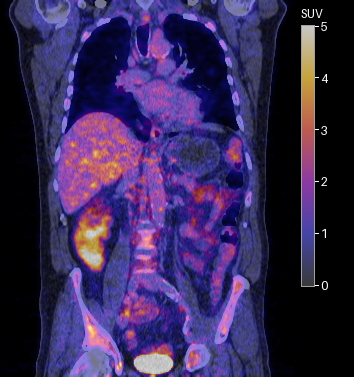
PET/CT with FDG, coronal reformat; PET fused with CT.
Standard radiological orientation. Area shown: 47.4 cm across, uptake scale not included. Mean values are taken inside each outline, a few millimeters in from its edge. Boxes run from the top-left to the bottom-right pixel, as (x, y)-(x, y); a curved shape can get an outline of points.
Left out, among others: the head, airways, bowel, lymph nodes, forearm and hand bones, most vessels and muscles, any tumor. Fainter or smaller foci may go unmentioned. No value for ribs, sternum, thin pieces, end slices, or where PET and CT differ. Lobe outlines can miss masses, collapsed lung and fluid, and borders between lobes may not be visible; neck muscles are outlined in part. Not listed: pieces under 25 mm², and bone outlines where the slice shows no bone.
The plane lies in the middle of the trunk.
Structures:
- Urinary bladder: (134, 356)-(172, 372); peak above SUV 5, the top of the scale
- Liver: (57, 113)-(133, 213) and (137, 143)-(142, 153); SUVmean 2.4
- Left lower lobe: (206, 118)-(238, 128) and (170, 133)-(175, 136)
- Right lower lobe: (66, 88)-(136, 130) and (137, 118)-(149, 140); SUVmean 0.7, well below the liver
- Right middle lobe: (74, 81)-(123, 95)
- Left upper lobe: (165, 15)-(236, 123); SUVmean 0.5, well below the liver
- Right upper lobe: (73, 19)-(129, 85); SUVmean 0.5, well below the liver
- Pancreas: (177, 176)-(194, 192); SUVmean 1.8, below the liver
- Stomach: (164, 135)-(219, 177); SUVmean 0.7, well below the liver
- Myocardium: (172, 92)-(201, 128); SUVmean 1.6, below the liver
- Left atrium: (137, 81)-(180, 115); SUVmean 1.7, below the liver
- Right atrium: (142, 109)-(145, 113)
- Left ventricle: (175, 99)-(186, 115)
- Aorta: (146, 156)-(166, 226) and (150, 39)-(168, 55); SUVmean 1.9, below the liver
- Left iliac or femoral artery: outline (154, 272) (166, 279) (180, 296) (180, 303) (188, 315) (190, 323) (186, 333) (182, 331) (186, 318) (184, 309) (178, 301) (159, 288); SUVmean 1.3, below the liver
- Right iliac or femoral artery: (123, 296)-(130, 303) and (116, 315)-(121, 323)
- Left iliac or femoral vein: (142, 278)-(156, 290) and (184, 332)-(192, 342); SUVmean 1.5, below the liver
- Right iliac or femoral vein: (128, 274)-(138, 295) and (120, 313)-(127, 329); SUVmean 1.3, below the liver
- Inferior vena cava: (122, 139)-(139, 187) and (141, 111)-(149, 117) and (139, 124)-(142, 128); SUVmean 2.1, similar to the liver
- Portal and splenic vein: (171, 174)-(176, 181)
- Pulmonary artery: (124, 69)-(149, 83) and (157, 60)-(171, 74); SUVmean 1.5, below the liver
- Left gluteus medius: (242, 298)-(253, 340); SUVmean 0.7
- Right gluteus medius: (48, 281)-(72, 368); SUVmean 0.8
- Left gluteus minimus: (231, 306)-(246, 348); SUVmean 0.7
- Right gluteus minimus: (68, 300)-(83, 355); SUVmean 1.0
- Left iliopsoas: outline (179, 276) (188, 281) (194, 294) (199, 314) (202, 317) (214, 315) (222, 307) (226, 294) (230, 289) (227, 307) (213, 334) (214, 346) (220, 347) (227, 354) (230, 362) (228, 376) (214, 376) (208, 347) (203, 342) (197, 342) (193, 338) (190, 317) (181, 303) (181, 291) (178, 284); SUVmean 0.8
- Right iliopsoas: (83, 238)-(127, 331); SUVmean 0.8
- Left hip bone: outline (236, 276) (246, 279) (249, 286) (239, 294) (235, 302) (232, 320) (226, 337) (221, 342) (216, 342) (218, 326) (231, 299) and (184, 343)-(208, 370); SUVmean 2.0
- Right hip bone: outline (73, 268) (78, 268) (80, 272) (79, 292) (84, 307) (116, 345) (121, 366) (119, 374) (115, 372) (113, 361) (98, 353) (85, 353) (82, 348) (82, 341) (85, 338) (85, 326) (82, 320) (82, 311) (74, 292) (73, 279) (70, 277) (70, 272); SUVmean 2.1
- Left clavicle: (188, 0)-(197, 5)
- Right clavicle: (95, 0)-(105, 7)
- Right femur: (68, 351)-(110, 376); SUVmean 0.8
- Left humerus: (223, 0)-(253, 16); SUVmean 0.6
- Right humerus: (35, 0)-(69, 23); SUVmean 0.6
- Left scapula: (211, 0)-(214, 3)
- Right scapula: (78, 0)-(84, 7) and (56, 19)-(66, 27)
- Vertebrae (parts of four levels): (137, 0)-(142, 1) and (138, 0)-(151, 8) and (138, 229)-(151, 248) and (138, 255)-(147, 258) and (143, 270)-(147, 271)
- Right ribs: (97, 19)-(109, 25) and (81, 32)-(89, 40) and (73, 54)-(77, 65) and (69, 71)-(72, 82) and (67, 86)-(72, 95) and (64, 99)-(69, 110) and (61, 116)-(66, 132) and (55, 148)-(58, 160) and (54, 180)-(56, 190) and (60, 214)-(65, 224)
- Left ribs: (183, 15)-(196, 20) and (205, 23)-(214, 31) and (219, 41)-(225, 50) and (225, 58)-(230, 67) and (226, 75)-(231, 85) and (232, 92)-(238, 106) and (237, 114)-(243, 130) and (245, 154)-(250, 168) and (244, 193)-(250, 205) and (244, 223)-(246, 226)
There is increased uptake outside the named organs at (77, 223)-(105, 265) (peak above SUV 5, the top of the scale).